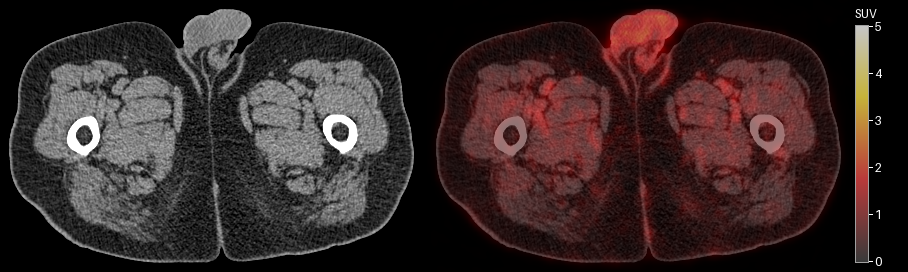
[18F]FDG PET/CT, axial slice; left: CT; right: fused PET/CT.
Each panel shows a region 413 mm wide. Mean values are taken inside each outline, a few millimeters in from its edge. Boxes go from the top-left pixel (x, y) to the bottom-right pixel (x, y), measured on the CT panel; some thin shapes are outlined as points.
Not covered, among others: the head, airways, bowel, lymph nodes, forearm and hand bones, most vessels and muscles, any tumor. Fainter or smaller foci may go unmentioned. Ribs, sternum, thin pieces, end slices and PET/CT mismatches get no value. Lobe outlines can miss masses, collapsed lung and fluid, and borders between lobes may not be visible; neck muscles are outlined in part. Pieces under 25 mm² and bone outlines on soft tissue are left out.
Level of the upper thighs, below the pelvic bones.
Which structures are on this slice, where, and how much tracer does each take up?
[{"structure": "left gluteus maximus", "location": "(315, 169) to (363, 219)", "uptake": "mean SUV 0.5"}, {"structure": "right gluteus maximus", "location": "(70, 169) to (142, 228)", "uptake": "mean SUV 0.5"}, {"structure": "left femur", "location": "(323, 114) to (357, 152)", "uptake": "mean SUV 0.7"}, {"structure": "right femur", "location": "(67, 116) to (99, 155)", "uptake": "mean SUV 0.5"}]